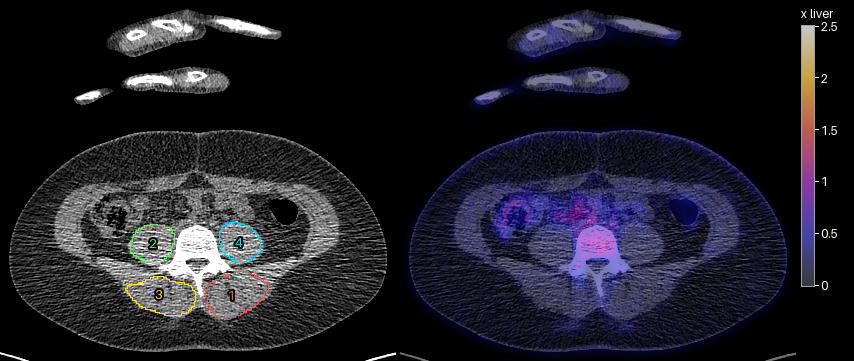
PET/CT with FDG, axial slice; left: CT; right: fused PET/CT.
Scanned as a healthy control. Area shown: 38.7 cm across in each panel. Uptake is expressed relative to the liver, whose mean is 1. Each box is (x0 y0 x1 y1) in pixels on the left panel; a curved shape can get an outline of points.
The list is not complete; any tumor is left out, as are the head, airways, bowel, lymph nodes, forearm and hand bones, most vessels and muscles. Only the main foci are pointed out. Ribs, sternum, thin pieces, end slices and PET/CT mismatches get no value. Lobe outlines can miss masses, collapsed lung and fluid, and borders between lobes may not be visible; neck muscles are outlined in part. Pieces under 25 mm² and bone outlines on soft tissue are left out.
Abdominal level.
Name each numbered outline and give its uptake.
1: left deep back muscles, mean uptake 0.2 times the liver's
2: right psoas, mean uptake 0.2 times the liver's
3: right deep back muscles, mean uptake 0.2 times the liver's
4: left psoas, mean uptake 0.2 times the liver's
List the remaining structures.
Left common iliac artery: (209 217 218 226)
Right common iliac artery: (187 213 197 221)
Left common iliac vein: (190 219 206 224)
Right common iliac vein: (172 221 183 230)
Vertebra: outline 195,225 211,231 218,256 228,265 228,269 214,273 207,270 201,274 201,293 191,272 184,270 172,275 161,269 162,265 173,260 181,231; mean uptake 0.9 times the liver's